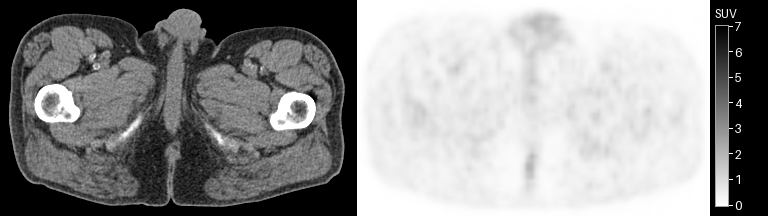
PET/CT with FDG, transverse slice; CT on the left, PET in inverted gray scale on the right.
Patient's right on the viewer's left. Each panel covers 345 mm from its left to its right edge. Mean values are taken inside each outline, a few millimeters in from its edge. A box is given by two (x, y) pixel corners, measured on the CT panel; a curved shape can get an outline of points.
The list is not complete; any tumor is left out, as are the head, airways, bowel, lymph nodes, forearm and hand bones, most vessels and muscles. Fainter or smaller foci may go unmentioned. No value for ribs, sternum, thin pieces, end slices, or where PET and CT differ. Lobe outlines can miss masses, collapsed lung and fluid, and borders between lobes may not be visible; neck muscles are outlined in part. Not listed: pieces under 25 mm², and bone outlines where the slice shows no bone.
Pelvis.
| Structure | Location | Uptake |
|---|---|---|
| left gluteus maximus | (210, 137)-(326, 196) | SUVmean 0.4 |
| right gluteus maximus | (28, 129)-(133, 193) | SUVmean 0.4 |
| right iliopsoas | (73, 85)-(78, 90) | - |
| left ischium | (213, 131)-(222, 142) | - |
| right inferior pubic (ischiopubic) ramus and ischium | (122, 115)-(139, 136) | - |
| left femur | (270, 92)-(315, 129) | SUVmean 0.6 |
| right femur | (34, 84)-(79, 122) | SUVmean 0.8 |